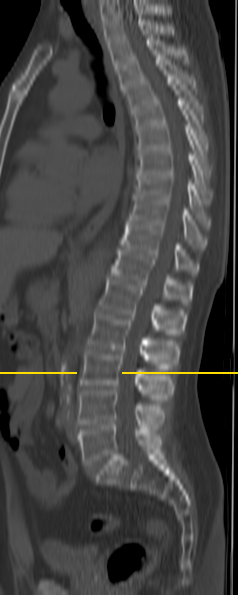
Sagittal CT along the spine; the yellow line, broken over the vertebra, marks the level of the next picture.
Level: L3.
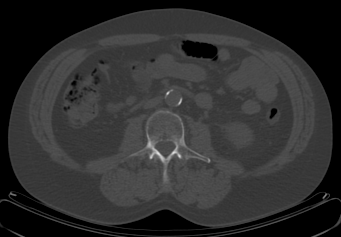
CT, axial slice, bone window.
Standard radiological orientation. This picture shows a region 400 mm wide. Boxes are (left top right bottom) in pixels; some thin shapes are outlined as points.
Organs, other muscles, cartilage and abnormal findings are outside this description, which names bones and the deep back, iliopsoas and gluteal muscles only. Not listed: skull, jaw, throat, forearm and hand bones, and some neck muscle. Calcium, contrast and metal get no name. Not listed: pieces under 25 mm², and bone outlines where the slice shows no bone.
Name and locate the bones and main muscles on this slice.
Labeled structures:
L3 vertebra: outline 158,111 177,115 183,126 184,144 209,161 196,157 184,160 175,153 167,163 164,178 163,163 157,155 154,154 151,158 130,156 147,145 146,123
Left deep back muscles: (172 162 227 205)
Right deep back muscles: (103 163 161 203)
Left psoas: (188 119 211 152)
Right psoas: (122 118 142 150)